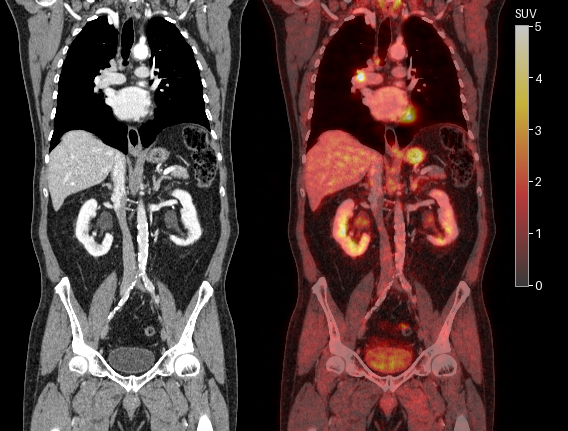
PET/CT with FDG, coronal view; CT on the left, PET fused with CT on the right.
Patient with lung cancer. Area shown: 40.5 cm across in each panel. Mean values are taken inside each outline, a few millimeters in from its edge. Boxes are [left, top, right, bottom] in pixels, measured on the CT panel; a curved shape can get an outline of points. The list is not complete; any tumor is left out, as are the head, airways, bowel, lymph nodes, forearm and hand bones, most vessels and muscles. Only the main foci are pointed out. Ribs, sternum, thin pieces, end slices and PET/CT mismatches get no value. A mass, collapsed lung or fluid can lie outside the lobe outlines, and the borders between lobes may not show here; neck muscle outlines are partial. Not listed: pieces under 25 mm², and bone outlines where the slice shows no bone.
The plane lies in the middle of the trunk.
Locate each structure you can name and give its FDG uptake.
| Structure | Location | Uptake |
|---|---|---|
| left adrenal | [152, 175, 167, 190] | - |
| right adrenal | [105, 183, 110, 188] | - |
| bladder | [109, 347, 153, 372] | SUV up to 3.3 here |
| left kidney | [169, 189, 200, 244] | mean SUV 2.0 |
| right kidney | [76, 200, 112, 255] | mean SUV 2.6 |
| liver | [48, 130, 116, 210] | mean SUV 1.9 |
| lower lobe of the left lung | [138, 109, 209, 146] | mean SUV 0.5 |
| lower lobe of the right lung | [49, 104, 126, 152] | mean SUV 0.3 |
| middle lobe of the right lung | [56, 87, 104, 112] | mean SUV 0.3 |
| upper lobe of the left lung | [146, 18, 203, 111] | mean SUV 0.3 |
| upper lobe of the right lung | [58, 16, 116, 92] | mean SUV 0.3 |
| pancreas | [170, 166, 188, 178] | mean SUV 0.8 |
| stomach with its contents | [143, 147, 168, 163] | mean SUV 3.5 |
| left lobe of the thyroid | [135, 13, 139, 17] | - |
| left atrium | [112, 86, 149, 118] | mean SUV 1.9 |
| aorta | [137, 201, 147, 268] and [133, 44, 147, 58] | mean SUV 1.5 |
| left iliac artery | outline 141,271 145,271 153,284 153,291 158,299 157,304 154,302 151,293 144,285 | - |
| right iliac artery | outline 138,271 140,274 134,281 125,301 114,311 107,321 107,316 118,306 119,300 134,278 135,273 | - |
| left iliac vein | [160, 328, 165, 340] | - |
| left common iliac vein | [137, 279, 144, 291] | - |
| right common iliac vein | [119, 275, 131, 293] | - |
| right iliac vein | [100, 325, 108, 338] | - |
| IVC | [111, 151, 134, 272] | mean SUV 1.4 |
| portal or splenic vein | [163, 166, 175, 174] | - |
| pulmonary artery | [100, 72, 125, 86] and [135, 66, 148, 77] | mean SUV 1.5 away from the focus |
| left gluteus medius | [203, 297, 221, 360] | mean SUV 1.0 |
| right gluteus medius | [41, 295, 59, 359] | mean SUV 1.0 |
| left gluteus minimus | outline 201,311 204,314 202,345 211,359 210,364 205,360 194,341 194,325 | mean SUV 1.0 |
| right gluteus minimus | [58, 303, 70, 349] | mean SUV 1.1 |
| left iliopsoas muscle | [159, 286, 198, 345] and [187, 383, 198, 402] | mean SUV 0.8 |
| right iliopsoas muscle | [71, 275, 114, 347] and [60, 376, 76, 396] | mean SUV 0.9 |
| left iliac bone, acetabulum and pubis | outline 203,281 206,281 211,286 212,292 198,310 193,322 193,329 190,335 191,351 182,351 175,357 172,363 173,371 169,374 156,373 135,391 132,387 133,377 140,376 148,371 166,350 173,347 180,340 182,332 198,302 199,288 | mean SUV 1.1 |
| right pelvic bone | outline 64,276 68,281 68,298 78,322 83,343 98,352 104,362 116,373 130,378 130,388 128,390 106,375 98,376 91,373 88,363 86,363 86,366 84,359 73,351 71,320 60,299 60,295 55,289 55,286 | mean SUV 1.1 |
| right clavicle | [87, 0, 92, 2] | - |
| left femur | [174, 353, 198, 376] and [197, 413, 212, 430] | mean SUV 0.7 |
| right femur | [69, 355, 87, 373] and [50, 427, 59, 430] | mean SUV 0.9 |
| right humerus | [36, 0, 55, 5] | - |
| right ribs | [87, 16, 96, 20] and [73, 29, 80, 34] and [62, 46, 67, 53] and [58, 59, 61, 66] and [54, 74, 58, 81] and [53, 91, 56, 98] and [50, 108, 55, 118] and [48, 130, 52, 139] and [45, 155, 47, 162] and [43, 188, 47, 195] | - |
| left ribs | [165, 18, 174, 22] and [180, 31, 186, 37] and [192, 46, 196, 53] and [197, 61, 201, 69] and [201, 78, 205, 86] and [203, 94, 207, 102] and [205, 109, 211, 118] and [211, 130, 215, 137] and [217, 153, 220, 159] and [220, 187, 223, 195] | - |
On PET there is increased uptake at [83, 226, 87, 234], in or next to the right kidney (SUV up to 4.8 here).
Focal uptake at the edge of the pulmonary artery, at [99, 70, 106, 79]: peak above the display maximum of SUV 5. A focus of increased uptake lies in the lower neck, near the midline, at [137, 0, 143, 7]; SUV up to 3.7 here. There is a focus of increased uptake in the lower neck, near the midline (SUV up to 2.8 here), at [121, 0, 125, 7].